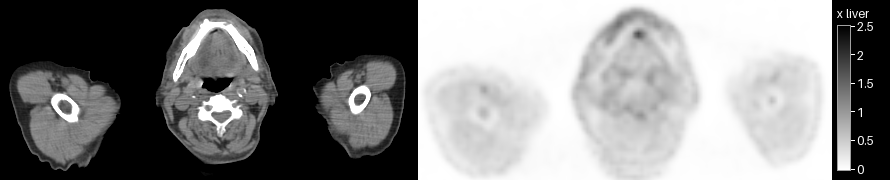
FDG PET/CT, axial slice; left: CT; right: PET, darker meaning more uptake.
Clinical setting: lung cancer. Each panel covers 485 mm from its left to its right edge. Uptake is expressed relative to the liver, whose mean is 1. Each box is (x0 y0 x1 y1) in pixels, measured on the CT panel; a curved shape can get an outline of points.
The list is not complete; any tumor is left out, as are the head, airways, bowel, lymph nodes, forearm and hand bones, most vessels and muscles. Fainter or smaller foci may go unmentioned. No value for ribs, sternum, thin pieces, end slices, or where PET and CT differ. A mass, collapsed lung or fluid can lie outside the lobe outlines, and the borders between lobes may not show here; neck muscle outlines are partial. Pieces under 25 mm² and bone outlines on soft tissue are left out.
Level of the middle cervical spine.
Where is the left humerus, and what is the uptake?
At (349 85 370 112); about 0.3 x liver.
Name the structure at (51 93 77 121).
Right humerus, about 0.5 x liver.
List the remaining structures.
Cervical vertebra: outline 211,98 216,102 224,98 235,100 231,106 235,108 239,105 241,111 238,118 231,119 224,126 220,136 215,123 198,117 200,110 196,108
Focal uptake at the level of the middle of the neck, over 4 cm in front of the spine, near the midline, at (217 31 223 37): up to 1.8 x liver.